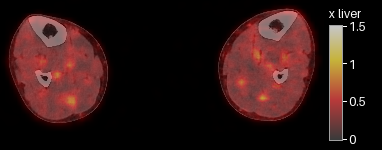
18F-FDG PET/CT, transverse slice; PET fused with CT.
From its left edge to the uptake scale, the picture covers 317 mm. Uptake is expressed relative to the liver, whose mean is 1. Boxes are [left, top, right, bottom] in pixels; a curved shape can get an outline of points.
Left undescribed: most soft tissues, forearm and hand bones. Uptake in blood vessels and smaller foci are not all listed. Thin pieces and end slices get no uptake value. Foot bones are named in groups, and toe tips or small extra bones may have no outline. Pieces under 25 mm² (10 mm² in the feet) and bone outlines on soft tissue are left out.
The slice passes through the lower legs.
On this slice:
Left fibula: [274, 69, 288, 83]
Right fibula: [36, 70, 52, 86]
Left tibia: [258, 9, 297, 40]; mean uptake 0.1 times the liver's
Right tibia: [30, 15, 65, 46]; mean uptake 0.1 times the liver's